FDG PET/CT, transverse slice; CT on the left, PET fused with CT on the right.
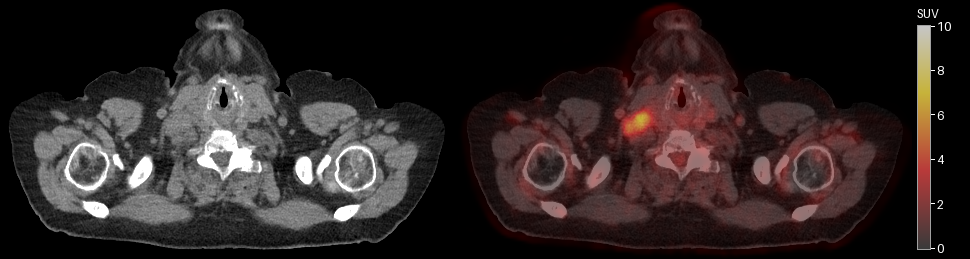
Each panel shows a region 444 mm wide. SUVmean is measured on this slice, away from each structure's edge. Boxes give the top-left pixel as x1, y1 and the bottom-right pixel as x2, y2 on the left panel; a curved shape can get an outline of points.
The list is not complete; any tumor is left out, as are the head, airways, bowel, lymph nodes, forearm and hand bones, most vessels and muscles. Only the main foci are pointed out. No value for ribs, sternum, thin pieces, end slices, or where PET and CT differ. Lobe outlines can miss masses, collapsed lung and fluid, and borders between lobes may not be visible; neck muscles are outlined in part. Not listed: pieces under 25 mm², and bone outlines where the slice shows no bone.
The slice passes through the lower neck.
[{"structure": "left thyroid lobe", "location": "x1=241 y1=106 x2=246 y2=117"}, {"structure": "right thyroid lobe", "location": "x1=204 y1=113 x2=208 y2=121"}, {"structure": "left deep back muscles (part)", "location": "x1=230 y1=173 x2=257 y2=201", "uptake": "SUVmean about 1.0"}, {"structure": "right deep back muscles (part)", "location": "x1=188 y1=169 x2=216 y2=199", "uptake": "SUVmean about 1.0"}, {"structure": "left clavicle", "location": "x1=297 y1=158 x2=315 y2=185", "uptake": "SUVmean about 1.2"}, {"structure": "right clavicle", "location": "x1=123 y1=158 x2=150 y2=188", "uptake": "SUVmean about 1.4"}, {"structure": "left humerus", "location": "x1=335 y1=146 x2=375 y2=192", "uptake": "SUVmean about 0.6"}, {"structure": "right humerus", "location": "x1=65 y1=142 x2=109 y2=191", "uptake": "SUVmean about 0.5"}, {"structure": "left scapula", "location": "outline 325,157 329,157 330,161 322,170 321,175 327,182 335,181 338,188 316,183 314,169 and x1=335 y1=205 x2=359 y2=219"}, {"structure": "right scapula", "location": "x1=83 y1=201 x2=107 y2=216 and x1=113 y1=156 x2=122 y2=167", "uptake": "SUVmean about 1.1"}, {"structure": "vertebrae (parts of three levels)", "location": "x1=212 y1=130 x2=231 y2=136 and x1=189 y1=136 x2=255 y2=177 and x1=244 y1=159 x2=260 y2=171", "uptake": "SUVmean about 1.4"}]
There is a focus of increased uptake in the lower neck, far right of the midline (peak SUV 7.0 in this picture), at x1=167 y1=111 x2=192 y2=132.